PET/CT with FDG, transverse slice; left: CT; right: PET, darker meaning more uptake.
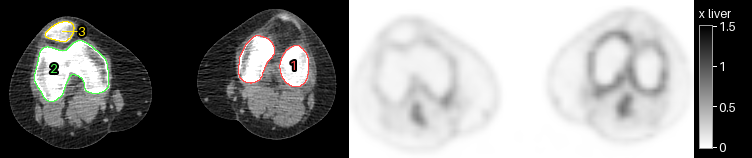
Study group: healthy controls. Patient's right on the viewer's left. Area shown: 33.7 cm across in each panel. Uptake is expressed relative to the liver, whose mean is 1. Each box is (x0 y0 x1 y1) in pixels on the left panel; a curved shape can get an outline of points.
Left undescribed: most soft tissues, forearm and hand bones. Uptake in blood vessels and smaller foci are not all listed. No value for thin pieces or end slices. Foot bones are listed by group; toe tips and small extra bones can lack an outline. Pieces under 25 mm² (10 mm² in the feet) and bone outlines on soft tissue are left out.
At or near the knees.
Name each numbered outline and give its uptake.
1: left femur, mean uptake 0.1 times the liver's
2: right femur, mean uptake 0.1 times the liver's
3: right patella, mean uptake 0.1 times the liver's
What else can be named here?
Left patella: (279 15 288 21)